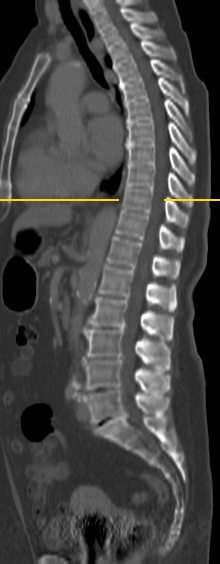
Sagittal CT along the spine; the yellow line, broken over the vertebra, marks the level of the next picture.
Level: T10.
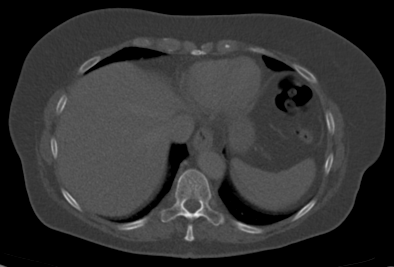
Axial CT, bone window.
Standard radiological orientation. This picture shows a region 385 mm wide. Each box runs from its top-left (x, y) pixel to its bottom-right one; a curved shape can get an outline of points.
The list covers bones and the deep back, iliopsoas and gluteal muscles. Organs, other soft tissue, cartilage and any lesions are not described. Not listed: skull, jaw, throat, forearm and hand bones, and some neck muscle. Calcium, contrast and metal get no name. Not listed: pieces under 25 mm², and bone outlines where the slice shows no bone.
The part of T9 is at (185, 225) to (192, 241). The T10 vertebra is at (161, 169) to (221, 225). Left rib 6 at (295, 65) to (315, 82). Left rib 7 at (326, 112) to (334, 134). Left rib 8: (326, 154) to (332, 173). The left rib 9 is at (292, 200) to (314, 221). Left rib 10: (234, 222) to (260, 233). The right rib 6 is at (79, 57) to (98, 73). The right rib 7 is at (56, 95) to (66, 114). Right rib 8 at (52, 138) to (57, 157). Right rib 9 at (62, 189) to (81, 211). The right rib 10 is at (119, 217) to (148, 228). The sternum is at (194, 50) to (203, 54). Left paraspinal muscles: (195, 220) to (240, 242). The right paraspinal muscles are at (139, 220) to (184, 238).